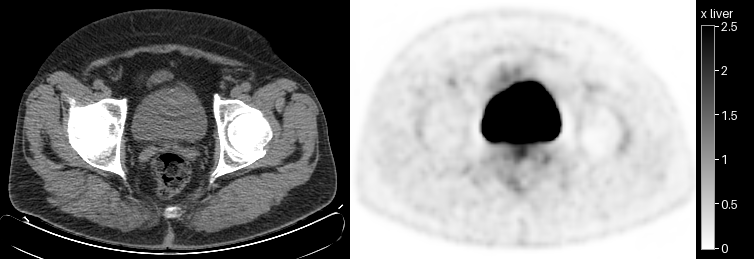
FDG PET/CT, axial slice; left: CT; right: PET, darker meaning more uptake.
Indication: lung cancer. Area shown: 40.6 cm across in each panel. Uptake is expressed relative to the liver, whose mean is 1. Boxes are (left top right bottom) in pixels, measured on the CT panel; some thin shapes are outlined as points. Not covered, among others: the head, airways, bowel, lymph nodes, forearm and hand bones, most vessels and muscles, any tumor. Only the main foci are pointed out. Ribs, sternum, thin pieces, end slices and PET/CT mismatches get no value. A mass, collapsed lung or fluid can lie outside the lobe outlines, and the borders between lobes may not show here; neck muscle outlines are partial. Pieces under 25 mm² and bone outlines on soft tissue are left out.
Pelvic level.
The urinary bladder is at (132 87 206 141), peak over 2.5 x liver, where the scale ends. Left external iliac or femoral artery at (240 82 250 91). The right external iliac or femoral artery is at (93 80 102 89). Left external iliac or femoral vein: (230 87 241 98). Right external iliac or femoral vein: (101 86 111 97). Left gluteus maximus, (191 169 308 230), mean uptake 0.2 times the liver's. Right gluteus maximus, (40 168 150 230), mean uptake 0.3 times the liver's. Left gluteus medius, (282 113 313 171), mean uptake 0.2 times the liver's. Right gluteus medius (24 102 54 168): mean uptake 0.3 times the liver's. Left gluteus minimus, (267 108 296 162), mean uptake 0.3 times the liver's. The right gluteus minimus is at (47 100 78 160), mean uptake 0.3 times the liver's. Left iliopsoas, (243 84 287 107), mean uptake 0.3 times the liver's. Right iliopsoas (59 77 100 103): mean uptake 0.4 times the liver's. Left hip bone around the acetabulum, (211 96 264 181), mean uptake 0.3 times the liver's. Right ilium and acetabulum, (68 99 125 176), mean uptake 0.3 times the liver's. The coccyx or lowest sacrum is at (165 207 178 217). Left femur (228 114 272 154): mean uptake 0.1 times the liver's. Right femur, (75 116 107 147), mean uptake 0.2 times the liver's.
On PET there is increased uptake at (132 81 210 154), in or next to the urinary bladder (peak over 2.5 x liver, where the scale ends).